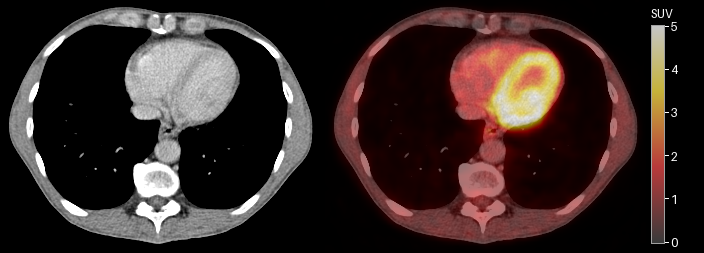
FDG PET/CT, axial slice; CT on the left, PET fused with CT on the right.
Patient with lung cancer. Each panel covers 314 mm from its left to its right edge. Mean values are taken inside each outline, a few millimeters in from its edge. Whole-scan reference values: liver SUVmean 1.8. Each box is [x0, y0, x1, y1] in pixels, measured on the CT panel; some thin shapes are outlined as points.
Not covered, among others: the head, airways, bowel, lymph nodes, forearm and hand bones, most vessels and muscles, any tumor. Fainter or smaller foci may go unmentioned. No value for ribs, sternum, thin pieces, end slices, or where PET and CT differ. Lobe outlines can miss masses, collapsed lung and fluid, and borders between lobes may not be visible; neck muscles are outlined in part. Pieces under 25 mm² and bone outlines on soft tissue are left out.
Thoracic level.
| Structure | Location | Uptake |
|---|---|---|
| left lower lobe | [180, 69, 285, 208] | SUVmean 0.3, well below the liver |
| right lower lobe | [33, 66, 159, 208] | SUVmean 0.3, well below the liver |
| right middle lobe | [44, 26, 149, 85] | SUVmean 0.2, well below the liver |
| left upper lobe | [206, 29, 277, 77] | SUVmean 0.2, well below the liver |
| myocardium | outline 212,47 226,47 236,57 240,69 236,94 216,119 205,123 184,122 173,113 170,90 189,64 | SUVmean 4.3, well above the liver |
| right atrium | [126, 67, 165, 111] | SUVmean 1.5, below the liver |
| left ventricle | [181, 54, 232, 111] | SUVmean 3.5, above the liver |
| right ventricle | [138, 40, 211, 93] | SUVmean 1.9, similar to the liver |
| aorta | [155, 140, 180, 162] | SUVmean 1.1, below the liver |
| inferior vena cava | [132, 104, 160, 119] | - |
| left deep back muscles | [163, 214, 222, 237] | SUVmean 0.7 |
| right deep back muscles | [98, 214, 152, 237] | SUVmean 0.8 |
| sternum | [154, 23, 167, 32] | - |
| vertebrae (parts of two levels) | outline 137,164 143,164 144,167 152,166 140,177 144,187 163,191 169,189 171,191 172,187 176,187 176,190 169,194 155,193 144,196 138,191 133,179 133,169 and [163, 200, 179, 208] and [138, 201, 151, 210] and [137, 207, 179, 231] | - |
| right ribs | [46, 35, 63, 54] and [30, 83, 39, 100] and [27, 118, 32, 136] and [36, 152, 43, 174] and [61, 200, 86, 214] | - |
| left ribs | [260, 41, 277, 56] and [283, 81, 291, 100] and [286, 118, 291, 136] and [275, 150, 283, 169] and [233, 195, 259, 213] | - |